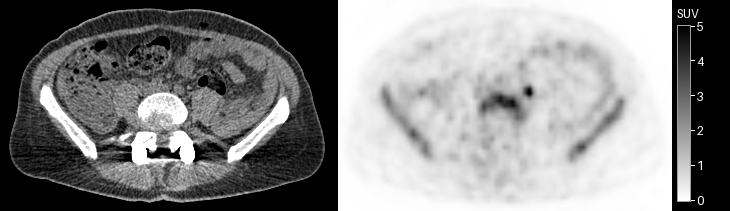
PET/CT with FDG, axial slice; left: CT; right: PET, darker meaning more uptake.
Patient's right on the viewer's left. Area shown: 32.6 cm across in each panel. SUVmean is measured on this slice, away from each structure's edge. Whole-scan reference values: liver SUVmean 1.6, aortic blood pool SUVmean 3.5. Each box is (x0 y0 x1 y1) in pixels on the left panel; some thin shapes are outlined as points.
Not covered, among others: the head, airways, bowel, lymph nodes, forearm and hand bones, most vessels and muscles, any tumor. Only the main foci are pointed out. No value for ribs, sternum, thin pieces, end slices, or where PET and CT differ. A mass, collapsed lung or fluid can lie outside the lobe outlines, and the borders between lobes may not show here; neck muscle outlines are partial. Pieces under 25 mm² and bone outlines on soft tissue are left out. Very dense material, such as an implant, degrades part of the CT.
Level of the iliac crests.
| Structure | Location | Uptake |
|---|---|---|
| right iliac artery | (150 77 162 85) | - |
| left iliac vein | (156 84 169 89) | - |
| right iliac vein | (141 83 154 94) | - |
| left deep back muscles | (166 161 225 188) | SUVmean about 0.6 |
| right deep back muscles | (99 157 158 186) | SUVmean about 0.7 |
| right gluteus medius | (53 121 69 139) | - |
| left psoas | (192 89 218 123) | SUVmean about 0.8 |
| right psoas | (113 83 137 120) | SUVmean about 0.8 |
| left hip bone | outline 281,97 288,101 286,119 272,126 240,159 229,162 229,150 272,113 | SUVmean about 2.5 |
| right hip bone | outline 44,84 51,90 61,111 94,144 94,159 84,154 66,127 42,105 39,92 | SUVmean about 2.4 |
| vertebrae (parts of two levels) | (138 94 186 123) and (175 130 191 142) and (135 132 154 140) and (119 135 128 140) and (170 138 180 151) and (144 140 155 149) | SUVmean about 3.6 |